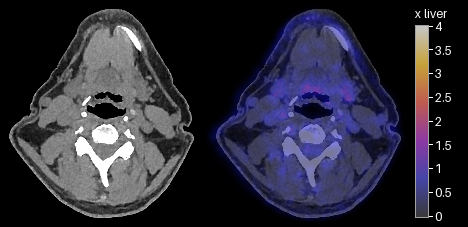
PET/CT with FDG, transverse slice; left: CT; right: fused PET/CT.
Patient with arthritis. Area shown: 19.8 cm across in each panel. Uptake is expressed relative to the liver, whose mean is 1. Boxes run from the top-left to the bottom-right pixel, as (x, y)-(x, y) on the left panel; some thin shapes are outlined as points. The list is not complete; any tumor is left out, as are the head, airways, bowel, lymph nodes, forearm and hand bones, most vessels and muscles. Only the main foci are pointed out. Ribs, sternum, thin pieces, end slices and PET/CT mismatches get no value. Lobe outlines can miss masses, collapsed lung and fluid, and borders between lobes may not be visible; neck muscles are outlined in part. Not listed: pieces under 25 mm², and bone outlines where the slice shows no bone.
Middle of the neck.
[{"structure": "left deep back muscles (part)", "location": "(114, 174)-(122, 184)"}, {"structure": "cervical vertebrae (parts of two levels)", "location": "(92, 125)-(117, 143) and (126, 132)-(133, 138) and outline (78, 138) (84, 139) (101, 161) (113, 156) (128, 142) (133, 152) (127, 160) (120, 157) (110, 165) (108, 184) (104, 186) (102, 181) (97, 183) (98, 173) (91, 159) (75, 152)", "uptake": "mean uptake 0.5 times the liver's"}]